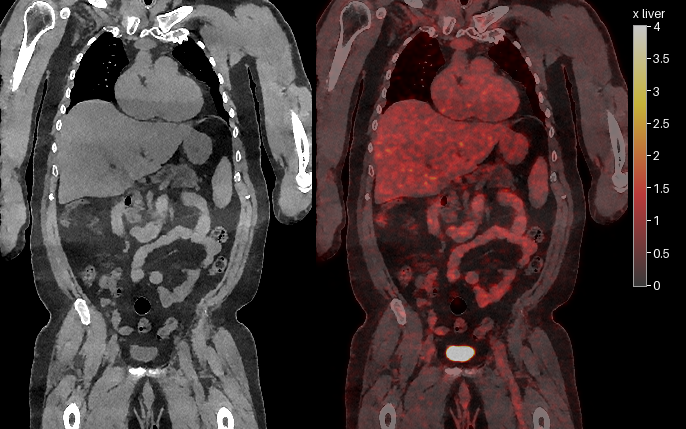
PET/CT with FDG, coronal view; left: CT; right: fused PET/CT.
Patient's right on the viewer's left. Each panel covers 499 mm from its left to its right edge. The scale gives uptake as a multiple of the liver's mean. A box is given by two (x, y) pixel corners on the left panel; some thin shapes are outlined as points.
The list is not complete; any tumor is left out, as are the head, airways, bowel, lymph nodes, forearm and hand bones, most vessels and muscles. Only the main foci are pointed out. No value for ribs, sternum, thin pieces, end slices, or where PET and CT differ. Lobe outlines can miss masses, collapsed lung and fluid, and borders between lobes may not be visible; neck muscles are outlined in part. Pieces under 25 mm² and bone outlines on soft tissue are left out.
The plane lies in the middle of the trunk.
[{"structure": "urinary bladder", "location": "(131, 345)-(156, 360)", "uptake": "peak above 4 times the liver's mean, the top of the scale"}, {"structure": "liver", "location": "(57, 99)-(190, 202)", "uptake": "mean uptake on this slice 1.0 times the whole liver's mean"}, {"structure": "right middle lobe", "location": "(70, 71)-(118, 105)", "uptake": "mean uptake 0.2 times the liver's"}, {"structure": "left upper lobe", "location": "outline (189, 38) (193, 39) (203, 51) (210, 67) (217, 76) (221, 104) (228, 114) (228, 119) (224, 119) (218, 112) (208, 83) (202, 78) (197, 78) (192, 70) (184, 67) (172, 52) (175, 46) (187, 41)", "uptake": "mean uptake 0.3 times the liver's"}, {"structure": "right upper lobe", "location": "(75, 31)-(127, 75)", "uptake": "mean uptake 0.3 times the liver's"}, {"structure": "pancreas", "location": "(163, 164)-(199, 187) and (126, 191)-(142, 222)", "uptake": "mean uptake 0.5 times the liver's"}, {"structure": "spleen", "location": "(211, 158)-(231, 205)", "uptake": "mean uptake 0.8 times the liver's"}, {"structure": "stomach", "location": "(182, 128)-(211, 163)", "uptake": "mean uptake 0.9 times the liver's"}, {"structure": "left thyroid lobe", "location": "(149, 6)-(155, 13)"}, {"structure": "right thyroid lobe", "location": "(133, 0)-(145, 13)", "uptake": "mean uptake 0.6 times the liver's"}, {"structure": "myocardium", "location": "outline (177, 74) (187, 76) (195, 81) (203, 94) (203, 105) (199, 113) (193, 118) (180, 120) (179, 122) (164, 117) (157, 102) (159, 85)", "uptake": "mean uptake 0.8 times the liver's"}, {"structure": "right atrium", "location": "(115, 66)-(149, 118)", "uptake": "mean uptake 0.8 times the liver's"}, {"structure": "left ventricle", "location": "(167, 81)-(198, 115)", "uptake": "mean uptake 0.9 times the liver's"}, {"structure": "right ventricle", "location": "outline (155, 65) (163, 66) (164, 68) (174, 66) (177, 73) (163, 80) (156, 89) (156, 102) (162, 117) (146, 118) (150, 110) (150, 104) (145, 92) (145, 86) (158, 83)", "uptake": "mean uptake 0.8 times the liver's"}, {"structure": "aorta", "location": "(135, 50)-(148, 77)"}, {"structure": "left external iliac or femoral artery", "location": "(180, 339)-(191, 367)"}, {"structure": "right external iliac or femoral artery", "location": "(110, 333)-(116, 343)"}, {"structure": "left external iliac or femoral vein", "location": "(178, 350)-(189, 369)", "uptake": "mean uptake 0.8 times the liver's"}, {"structure": "right external iliac or femoral vein", "location": "(110, 343)-(118, 362)", "uptake": "mean uptake 0.9 times the liver's"}, {"structure": "portal and splenic vein", "location": "(159, 180)-(168, 188)"}, {"structure": "pulmonary artery", "location": "(155, 58)-(173, 67)", "uptake": "mean uptake 0.9 times the liver's"}, {"structure": "right gluteus medius", "location": "(55, 318)-(69, 349)", "uptake": "mean uptake 0.2 times the liver's"}, {"structure": "right gluteus minimus", "location": "(74, 314)-(81, 335)"}, {"structure": "left iliopsoas", "location": "(190, 314)-(205, 363)", "uptake": "mean uptake 0.2 times the liver's"}, {"structure": "right iliopsoas", "location": "(82, 309)-(107, 383)", "uptake": "mean uptake 0.3 times the liver's"}, {"structure": "right ilium", "location": "(75, 298)-(89, 324)", "uptake": "mean uptake 0.5 times the liver's"}, {"structure": "right pubic bone near the pubic tubercle", "location": "(129, 368)-(143, 374)"}, {"structure": "left clavicle", "location": "(157, 5)-(192, 32)", "uptake": "mean uptake 0.5 times the liver's"}, {"structure": "right clavicle", "location": "(126, 16)-(139, 33) and (89, 0)-(106, 7)"}, {"structure": "left femur", "location": "(217, 406)-(233, 428)", "uptake": "mean uptake 0.2 times the liver's"}, {"structure": "right femur", "location": "(63, 401)-(78, 428)", "uptake": "mean uptake 0.2 times the liver's"}, {"structure": "left humerus", "location": "(292, 110)-(311, 187)", "uptake": "mean uptake 0.1 times the liver's"}, {"structure": "right humerus", "location": "outline (35, 0) (46, 0) (50, 4) (54, 15) (53, 24) (50, 28) (44, 29) (38, 36) (17, 85) (14, 89) (11, 89) (10, 80) (18, 59) (19, 49) (23, 43) (25, 10)", "uptake": "mean uptake 0.2 times the liver's"}, {"structure": "right scapula", "location": "(61, 8)-(68, 18)"}, {"structure": "sternum", "location": "(141, 25)-(164, 39)"}, {"structure": "right ribs", "location": "(103, 26)-(119, 37) and (87, 38)-(95, 44) and (76, 54)-(81, 62) and (69, 70)-(74, 79) and (65, 89)-(69, 95) and (61, 105)-(64, 112) and (56, 120)-(60, 129) and (51, 143)-(55, 152) and (52, 165)-(57, 175) and (49, 194)-(52, 199)"}, {"structure": "left ribs", "location": "(166, 28)-(187, 43) and (197, 41)-(203, 48) and (209, 58)-(215, 65) and (218, 74)-(222, 83) and (222, 93)-(226, 102) and (230, 108)-(232, 115) and (233, 126)-(237, 137) and (236, 150)-(240, 160) and (235, 173)-(239, 182)"}]